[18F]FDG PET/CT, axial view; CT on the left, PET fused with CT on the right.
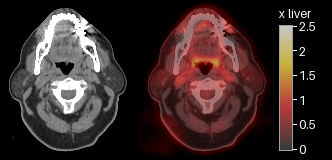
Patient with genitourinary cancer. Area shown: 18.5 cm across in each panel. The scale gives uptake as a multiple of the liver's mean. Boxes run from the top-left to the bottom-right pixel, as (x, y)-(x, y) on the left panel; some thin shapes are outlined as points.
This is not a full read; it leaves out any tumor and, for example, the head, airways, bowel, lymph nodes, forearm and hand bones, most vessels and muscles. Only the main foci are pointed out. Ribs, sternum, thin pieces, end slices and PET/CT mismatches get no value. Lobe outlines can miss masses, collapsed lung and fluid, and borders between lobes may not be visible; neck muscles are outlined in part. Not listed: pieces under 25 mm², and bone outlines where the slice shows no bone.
Level of the upper cervical spine.
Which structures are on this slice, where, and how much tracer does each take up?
Cervical vertebra: (52, 77)-(85, 113); mean uptake 0.5 times the liver's